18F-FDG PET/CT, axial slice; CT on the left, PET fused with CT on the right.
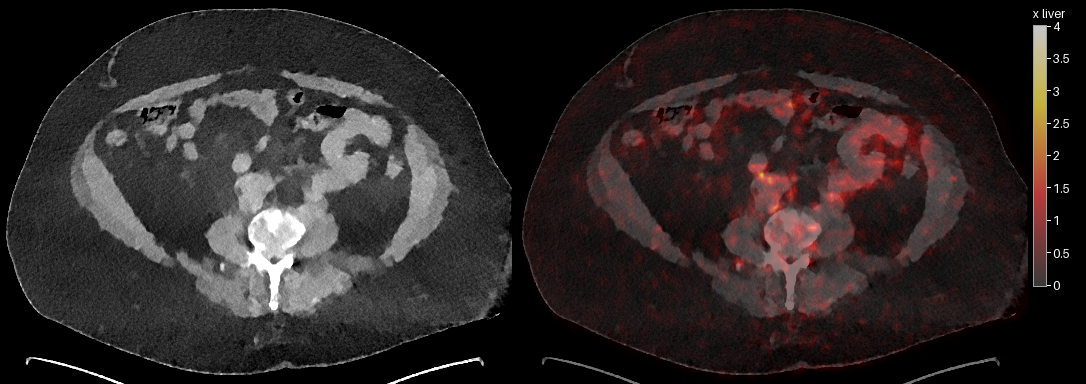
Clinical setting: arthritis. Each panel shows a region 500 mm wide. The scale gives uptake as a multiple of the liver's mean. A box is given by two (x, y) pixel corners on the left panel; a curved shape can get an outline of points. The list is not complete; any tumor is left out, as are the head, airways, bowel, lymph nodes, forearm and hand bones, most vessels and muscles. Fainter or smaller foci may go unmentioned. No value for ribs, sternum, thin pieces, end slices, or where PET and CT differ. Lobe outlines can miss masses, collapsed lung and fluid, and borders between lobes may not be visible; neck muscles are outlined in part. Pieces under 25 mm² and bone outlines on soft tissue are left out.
Abdomen.
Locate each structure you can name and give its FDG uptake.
Left common iliac artery: (263, 178)-(273, 189). Right common iliac artery (237, 173)-(263, 191): mean uptake 1.1 times the liver's. Inferior vena cava at (239, 194)-(261, 210). Left deep back muscles (281, 264)-(345, 312): mean uptake 0.2 times the liver's. The right deep back muscles are at (201, 272)-(268, 315), mean uptake 0.2 times the liver's. Left psoas (301, 204)-(336, 252): mean uptake 0.2 times the liver's. Right psoas, (212, 215)-(243, 258), mean uptake 0.2 times the liver's. Vertebra (247, 212)-(303, 250) and outline (250, 255) (266, 258) (273, 266) (291, 257) (291, 266) (281, 270) (277, 308) (270, 306) (272, 281) (269, 272) (254, 262) (243, 268) (239, 266) (238, 261): mean uptake 0.5 times the liver's.